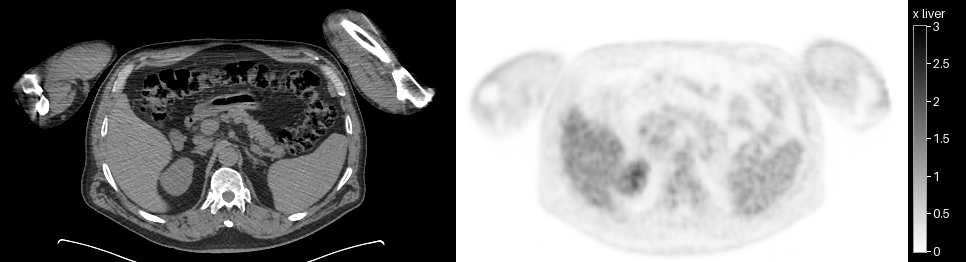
[18F]FDG PET/CT, axial view; CT on the left, PET in inverted gray scale on the right.
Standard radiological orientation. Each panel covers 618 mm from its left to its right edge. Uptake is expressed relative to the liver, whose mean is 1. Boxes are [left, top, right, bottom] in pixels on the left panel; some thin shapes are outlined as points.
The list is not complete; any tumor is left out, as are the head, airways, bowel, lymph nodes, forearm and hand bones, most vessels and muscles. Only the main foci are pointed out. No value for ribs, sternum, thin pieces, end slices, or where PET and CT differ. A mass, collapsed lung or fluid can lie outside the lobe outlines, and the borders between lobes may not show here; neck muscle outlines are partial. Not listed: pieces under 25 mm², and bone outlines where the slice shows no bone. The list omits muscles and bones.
Abdominal level.
The left adrenal gland is at [245, 150, 261, 163]. Right adrenal gland at [192, 150, 204, 156]. Gallbladder at [169, 130, 178, 139]. Right kidney, [160, 159, 193, 194], mean uptake 1.4 times the liver's. Liver [106, 94, 171, 212]: here 1.1 times the whole liver's mean. Pancreas, outline 231,109 243,110 261,125 274,142 283,148 282,156 272,157 268,150 260,148 259,144 249,137 245,124 236,123 230,118 225,120 220,118 and [203, 120, 210, 123], mean uptake 0.5 times the liver's. The spleen is at [267, 134, 346, 213], mean uptake 0.8 times the liver's. Stomach [194, 91, 259, 115]: mean uptake 0.3 times the liver's. The aorta is at [218, 147, 237, 165], mean uptake 0.8 times the liver's. Inferior vena cava, [195, 141, 212, 150], mean uptake 0.7 times the liver's. Portal and splenic vein [201, 120, 218, 135] and [250, 144, 263, 154]: mean uptake 0.7 times the liver's.